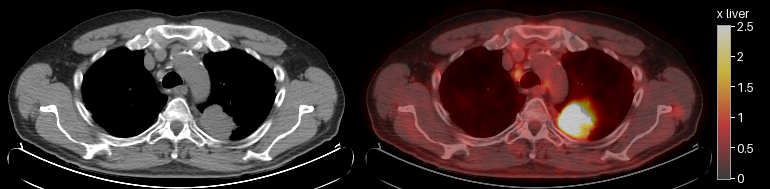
FDG PET/CT, axial slice; left: CT; right: fused PET/CT.
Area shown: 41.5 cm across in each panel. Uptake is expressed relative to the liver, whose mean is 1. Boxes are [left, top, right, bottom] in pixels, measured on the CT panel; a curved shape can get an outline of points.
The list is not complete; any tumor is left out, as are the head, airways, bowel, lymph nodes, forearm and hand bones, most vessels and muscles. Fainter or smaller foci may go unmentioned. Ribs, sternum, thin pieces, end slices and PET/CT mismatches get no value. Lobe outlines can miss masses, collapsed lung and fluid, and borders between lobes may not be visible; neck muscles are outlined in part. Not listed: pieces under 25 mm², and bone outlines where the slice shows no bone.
Thoracic level.
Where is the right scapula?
Outline 49,105 56,107 60,125 74,140 88,144 104,143 109,146 110,151 101,148 86,158 85,147 69,138 60,129 56,115 40,109 42,106.
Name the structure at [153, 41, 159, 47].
Right clavicle.
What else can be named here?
Right ribs: [92, 51, 103, 61] and [74, 74, 82, 88] and [77, 103, 90, 123] and outline 160,114 164,119 163,125 149,134 145,140 128,145 111,143 109,137 129,138 143,133 158,121
Left clavicle: [194, 41, 202, 48]
Sternum: [154, 25, 202, 40]
Left paraspinal muscles: [179, 140, 204, 159]; about 0.4 x liver
Lower lobe of the left lung: [238, 122, 260, 139]
Right paraspinal muscles: [144, 140, 170, 158]; about 0.5 x liver
Upper lobe of the left lung: [198, 50, 274, 139]; about 0.3 x liver
Left scapula: outline 301,105 311,106 312,110 303,113 296,127 271,146 269,159 253,155 245,157 248,151 256,153 264,151 277,137 291,129 298,121
Vertebrae (parts of two levels): [164, 98, 191, 121] and outline 167,119 170,119 169,129 174,136 180,133 185,123 203,144 199,146 187,137 172,139 165,136 149,143 148,138 161,129 and [172, 148, 176, 157]; about 0.5 x liver
Aorta: [175, 52, 207, 96]; about 0.6 x liver
Left ribs: [247, 49, 259, 59] and [274, 67, 283, 80] and [275, 90, 284, 106] and outline 192,120 202,132 219,141 219,143 206,143 205,139 198,135 189,126 189,122 and outline 268,122 270,123 267,129 256,141 243,147 236,147
Upper lobe of the right lung: [83, 49, 166, 136]; about 0.3 x liver
There is a focus of increased uptake in the chest, left of the midline, next to the upper lobe of the left lung and a left rib (peak above the display maximum of 2.5 x liver), at [199, 101, 237, 137].